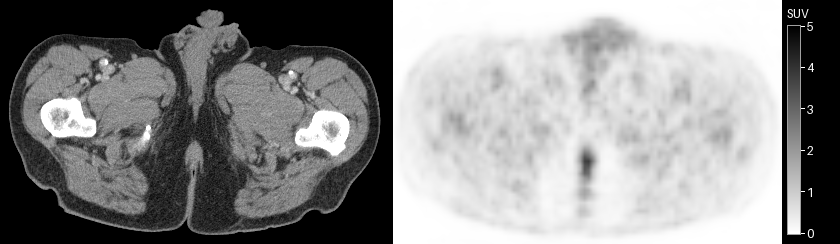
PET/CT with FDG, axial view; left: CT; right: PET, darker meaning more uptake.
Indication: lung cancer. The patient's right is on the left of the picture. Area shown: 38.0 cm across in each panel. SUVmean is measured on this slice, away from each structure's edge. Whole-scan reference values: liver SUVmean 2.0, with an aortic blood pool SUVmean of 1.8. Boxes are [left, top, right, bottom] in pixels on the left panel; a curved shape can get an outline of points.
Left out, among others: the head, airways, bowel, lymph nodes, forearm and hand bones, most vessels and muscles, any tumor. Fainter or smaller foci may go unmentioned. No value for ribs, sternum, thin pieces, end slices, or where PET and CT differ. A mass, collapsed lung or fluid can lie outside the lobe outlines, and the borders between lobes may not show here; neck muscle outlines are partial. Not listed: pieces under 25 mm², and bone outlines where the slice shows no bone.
Level of the upper thighs, below the pelvic bones.
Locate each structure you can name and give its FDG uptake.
Structures:
- Left gluteus maximus: [241, 159, 328, 213]; SUVmean about 0.7
- Right gluteus maximus: [58, 148, 144, 210]; SUVmean about 0.7
- Right ischium: [142, 126, 149, 141]
- Left femur: [296, 110, 349, 155]; SUVmean about 1.1
- Right femur: [40, 98, 95, 136]; SUVmean about 1.2